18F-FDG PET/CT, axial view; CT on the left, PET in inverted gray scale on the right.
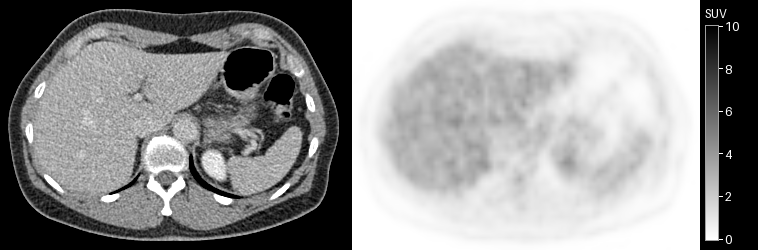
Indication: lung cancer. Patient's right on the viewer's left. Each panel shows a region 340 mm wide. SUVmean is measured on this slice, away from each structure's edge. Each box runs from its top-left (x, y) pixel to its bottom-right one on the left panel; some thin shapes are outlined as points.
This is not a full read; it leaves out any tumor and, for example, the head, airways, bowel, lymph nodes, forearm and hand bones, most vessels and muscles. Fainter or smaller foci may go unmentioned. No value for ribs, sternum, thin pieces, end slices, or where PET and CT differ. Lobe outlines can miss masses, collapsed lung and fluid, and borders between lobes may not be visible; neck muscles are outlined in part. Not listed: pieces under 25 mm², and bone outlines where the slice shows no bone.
The slice passes through the abdomen.
| Structure | Location | Uptake |
|---|---|---|
| left kidney | (201, 149) to (227, 181) | SUVmean about 3.2, similar to the liver |
| liver | (34, 42) to (228, 191) | SUVmean about 2.9 |
| left lower lobe | (191, 163) to (220, 193) | - |
| spleen | (229, 126) to (302, 194) | SUVmean about 2.1, below the liver |
| stomach | (212, 46) to (274, 101) and outline (251, 108) (250, 113) (253, 116) (249, 117) (245, 124) (229, 125) (227, 130) (222, 132) (225, 135) (223, 137) (211, 133) (212, 128) (208, 120) (223, 120) (230, 123) (234, 118) (247, 114) (248, 109) | SUVmean about 0.4, well below the liver |
| aorta | (172, 118) to (197, 142) | SUVmean about 2.4, below the liver |
| inferior vena cava | (132, 117) to (162, 136) | SUVmean about 2.6, similar to the liver |
| portal and splenic vein | (249, 134) to (259, 150) and (132, 94) to (142, 101) | - |
| left deep back muscles | (174, 189) to (237, 225) | SUVmean about 0.9 |
| right deep back muscles | (94, 189) to (160, 225) | SUVmean about 0.9 |
| vertebrae (parts of two levels) | (148, 135) to (183, 153) and (149, 163) to (180, 171) and (148, 175) to (159, 187) and (172, 177) to (183, 185) and (151, 186) to (182, 214) | - |
| right ribs | (35, 82) to (45, 96) and (26, 123) to (31, 141) and (44, 174) to (62, 191) and (101, 194) to (117, 201) | - |
| left ribs | (306, 95) to (313, 110) and (309, 137) to (317, 154) and (272, 183) to (288, 198) and (215, 195) to (231, 204) | - |